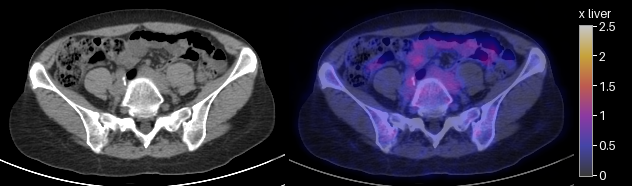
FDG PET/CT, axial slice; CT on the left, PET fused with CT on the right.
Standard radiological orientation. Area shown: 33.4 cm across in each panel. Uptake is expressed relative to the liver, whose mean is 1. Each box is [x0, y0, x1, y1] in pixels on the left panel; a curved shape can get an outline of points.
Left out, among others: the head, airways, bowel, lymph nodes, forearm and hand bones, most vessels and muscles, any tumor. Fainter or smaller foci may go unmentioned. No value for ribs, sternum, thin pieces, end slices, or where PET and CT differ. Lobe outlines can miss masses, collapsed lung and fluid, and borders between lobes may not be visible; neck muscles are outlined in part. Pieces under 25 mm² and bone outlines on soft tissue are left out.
The slice passes through the pelvis.
[{"structure": "left iliac artery", "location": "[143, 66, 166, 84]"}, {"structure": "right iliac artery", "location": "[115, 68, 125, 80]"}, {"structure": "left iliac vein", "location": "[143, 71, 168, 93]"}, {"structure": "right iliac vein", "location": "[112, 81, 123, 95]"}, {"structure": "left deep back muscles", "location": "[151, 135, 182, 156]", "uptake": "mean uptake 0.3 times the liver's"}, {"structure": "right deep back muscles", "location": "[107, 134, 140, 157]", "uptake": "mean uptake 0.3 times the liver's"}, {"structure": "left gluteus maximus", "location": "[210, 129, 223, 137]"}, {"structure": "left gluteus medius", "location": "[208, 74, 252, 127]", "uptake": "mean uptake 0.2 times the liver's"}, {"structure": "right gluteus medius", "location": "[36, 89, 84, 136]", "uptake": "mean uptake 0.2 times the liver's"}, {"structure": "left psoas", "location": "[165, 64, 192, 92]", "uptake": "mean uptake 0.3 times the liver's"}, {"structure": "left iliacus", "location": "outline 228,72 228,75 219,85 201,99 194,100 206,84"}, {"structure": "right psoas", "location": "[85, 69, 112, 96]", "uptake": "mean uptake 0.3 times the liver's"}, {"structure": "right iliacus", "location": "outline 59,85 83,98 90,107 86,107 72,100 59,89"}, {"structure": "left ilium", "location": "outline 244,48 249,49 255,57 253,71 237,77 218,92 208,107 203,139 196,148 189,149 183,140 184,125 192,118 193,106 225,82", "uptake": "mean uptake 0.5 times the liver's"}, {"structure": "right ilium", "location": "outline 36,63 43,67 49,80 61,93 75,104 98,114 97,121 105,133 105,143 99,151 93,150 87,143 84,123 70,104 52,90 33,86 30,70", "uptake": "mean uptake 0.6 times the liver's"}, {"structure": "sacrum", "location": "outline 182,108 190,110 184,123 175,130 161,126 146,147 130,127 105,128 99,117 106,113 119,119 128,118 138,132 147,135 159,118 167,117", "uptake": "mean uptake 0.5 times the liver's"}, {"structure": "vertebra", "location": "[123, 79, 162, 112]", "uptake": "mean uptake 0.6 times the liver's"}]